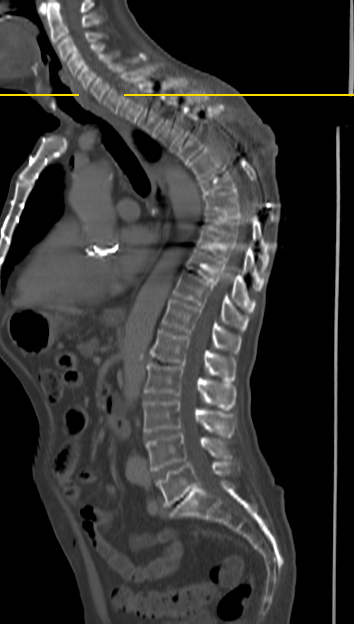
The yellow line on this side view shows where the following axial slice lies.
The line crosses the C7 vertebral body.
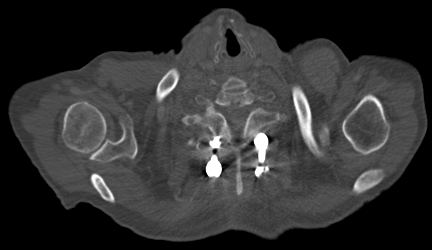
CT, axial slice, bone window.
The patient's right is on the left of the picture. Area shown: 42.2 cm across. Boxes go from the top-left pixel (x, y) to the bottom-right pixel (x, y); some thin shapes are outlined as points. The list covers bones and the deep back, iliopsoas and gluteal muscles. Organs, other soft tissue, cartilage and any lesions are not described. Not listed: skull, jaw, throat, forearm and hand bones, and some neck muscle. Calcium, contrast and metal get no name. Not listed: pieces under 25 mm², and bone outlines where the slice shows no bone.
Part of C6 at (221, 77) to (245, 90) and (209, 79) to (214, 84). C7 vertebra at (215, 89) to (274, 105) and (195, 96) to (213, 108). Part of T1: (241, 108) to (277, 141) and (197, 109) to (233, 141). Part of T2 at (235, 172) to (242, 185). Left clavicle: outline (295, 84) (304, 93) (314, 136) (327, 159) (314, 154) (302, 136) (292, 93). Right clavicle at (156, 67) to (179, 105). Left humerus at (342, 93) to (389, 155). The right humerus is at (62, 101) to (106, 155). The left scapula is at outline (323, 125) (327, 128) (332, 147) (347, 148) (358, 155) (346, 159) (324, 154) (315, 135) and (353, 168) to (384, 194). Right scapula at (87, 120) to (136, 163) and (90, 173) to (114, 202). Right ribs: (182, 114) to (200, 124) and (188, 140) to (197, 144). The left rib is at (275, 113) to (284, 119).